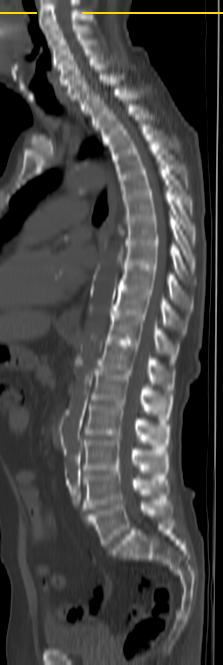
Sagittal CT along the spine; the yellow line, broken over the vertebra, marks the level of the next picture.
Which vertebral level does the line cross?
The line runs through the body of C2.
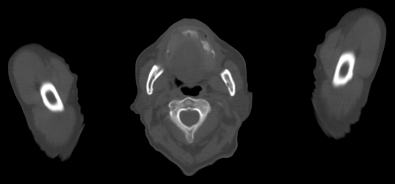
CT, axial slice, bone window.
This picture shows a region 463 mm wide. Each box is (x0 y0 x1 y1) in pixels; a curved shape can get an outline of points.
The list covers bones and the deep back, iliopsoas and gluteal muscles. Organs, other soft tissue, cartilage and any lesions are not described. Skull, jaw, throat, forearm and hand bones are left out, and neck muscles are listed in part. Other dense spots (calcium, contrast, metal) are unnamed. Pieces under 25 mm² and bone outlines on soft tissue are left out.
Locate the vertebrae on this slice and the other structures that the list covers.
| Structure | Location |
|---|---|
| part of C1 | (207 103 209 110) |
| C2 vertebra | (168 97 207 142) |
| left humerus | (333 50 355 86) |
| right humerus | (40 80 63 111) |